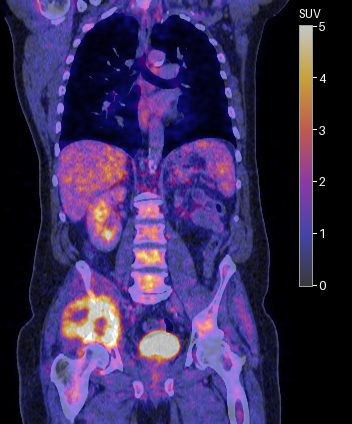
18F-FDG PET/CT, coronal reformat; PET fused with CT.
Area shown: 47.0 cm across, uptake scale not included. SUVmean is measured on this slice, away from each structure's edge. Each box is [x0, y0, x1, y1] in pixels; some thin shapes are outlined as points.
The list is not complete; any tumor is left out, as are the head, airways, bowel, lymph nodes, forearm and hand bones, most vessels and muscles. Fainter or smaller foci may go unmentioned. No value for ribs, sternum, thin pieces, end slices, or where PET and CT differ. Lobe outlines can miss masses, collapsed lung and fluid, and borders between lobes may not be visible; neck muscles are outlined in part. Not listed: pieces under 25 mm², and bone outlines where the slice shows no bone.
The plane lies in the middle of the trunk.
Left adrenal gland: [167, 171, 176, 181]. Right adrenal gland: [119, 167, 126, 179]. Urinary bladder [140, 334, 178, 357]: peak above SUV 5, the top of the scale. Right kidney [86, 186, 126, 250]: SUVmean 2.6. Liver [57, 141, 126, 220]: SUVmean 2.3. Left lower lobe [162, 92, 234, 157]: SUVmean 0.4. Right lower lobe [59, 84, 140, 157]: SUVmean 0.4. Left upper lobe, [151, 15, 224, 104], SUVmean 0.4. Right upper lobe, [66, 13, 137, 89], SUVmean 0.3. The pancreas is at [176, 169, 192, 183], SUVmean 1.8. The spleen is at [180, 139, 234, 196], SUVmean 2.1. Stomach [170, 150, 189, 164]: SUVmean 1.4. The left atrium is at [151, 99, 164, 110]. Aorta [148, 118, 163, 172] and [148, 51, 164, 63]: SUVmean 1.3. Left iliac vein: [171, 295, 182, 312]. Portal and splenic vein: [176, 169, 179, 172]. The pulmonary artery is at [159, 66, 175, 78], SUVmean 1.2. Left gluteus medius [226, 274, 253, 344]: SUVmean 1.3. The right gluteus medius is at [43, 270, 81, 361], SUVmean 1.0. Left gluteus minimus, outline 223,296 227,304 228,322 239,338 239,346 235,346 219,324 217,310, SUVmean 1.1. Right gluteus minimus [62, 336, 80, 354]: SUVmean 1.6. The left iliopsoas is at [167, 227, 219, 316], SUVmean 1.0. Right iliopsoas outline 127,221 130,221 133,227 132,260 128,279 125,282 117,283 118,294 116,299 111,301 111,294 100,294 96,290 92,272 97,270 109,280 117,280 113,273 113,268: SUVmean 1.2. Left ilium and acetabulum outline 225,255 230,257 234,265 234,271 226,281 217,304 216,327 222,332 222,340 219,342 207,340 198,348 194,348 191,351 191,363 185,365 185,358 187,357 190,338 192,337 192,319 206,307 216,294 220,284 220,268 218,266: SUVmean 1.7. The left inferior pubic (ischiopubic) ramus is at [164, 377, 172, 395], SUVmean 1.8. The right ilium and acetabulum are at [84, 323, 122, 370], SUVmean 1.9 outside the focus. The right ilium is at outline 77,261 84,261 85,264 88,266 89,268 89,271 90,272 90,282 95,292 97,293 97,295 99,296 99,299 100,301 102,302 102,305 104,306 105,308 106,308 106,310 107,311 110,309 110,304 111,304 112,307 114,308 114,312 112,313 112,318 111,320 110,320 110,315 109,314 109,311 108,310 106,314 105,314 104,312 100,312 100,311 98,309 98,306 97,305 94,305 93,302 91,301 91,298 89,297 89,296 86,292 86,289 85,288 85,285 84,284 84,280 82,279 82,274 80,273 79,270 77,269 76,267 76,263, SUVmean 1.2 away from the focus. Right inferior pubic (ischiopubic) ramus, [132, 381, 142, 397], SUVmean 1.9. The sacrum is at [131, 293, 167, 303], SUVmean 1.9. The right clavicle is at [90, 0, 99, 5]. The left femur is at [196, 340, 248, 423], SUVmean 1.1. The right femur is at [51, 343, 108, 423], SUVmean 1.3. The right humerus is at [37, 0, 69, 20], SUVmean 0.7. The right scapula is at [77, 0, 85, 10] and [51, 15, 64, 25], SUVmean 0.8. The vertebrae (parts of 7 levels) are at [136, 0, 150, 3] and [140, 4, 147, 8] and [134, 193, 156, 200] and [134, 201, 162, 219] and [133, 223, 165, 243] and [131, 248, 165, 267] and [131, 272, 169, 292], SUVmean 2.9. Right ribs: [101, 8, 116, 18] and [82, 24, 93, 31] and [73, 39, 79, 46] and [66, 56, 72, 63] and [63, 71, 69, 80] and [59, 86, 64, 95] and [57, 103, 62, 113] and [56, 122, 60, 132] and [54, 144, 58, 155] and [52, 176, 56, 185] and [59, 212, 64, 220]. Left ribs: [179, 15, 189, 20] and [195, 24, 203, 29] and [208, 39, 216, 44] and [217, 54, 223, 61] and [220, 71, 225, 78] and [224, 88, 230, 97] and [227, 107, 234, 117] and [232, 128, 238, 138] and [235, 150, 240, 160] and [237, 180, 239, 188].
Increased uptake in or close to the right kidney lies at [96, 208, 101, 220], [102, 229, 111, 239] and [104, 210, 105, 213]; highest among them: peak above SUV 5, the top of the scale.
An area of increased uptake lies at the edge of the right hip bone, covering [64, 296, 118, 346]; peak above SUV 5, the top of the scale.